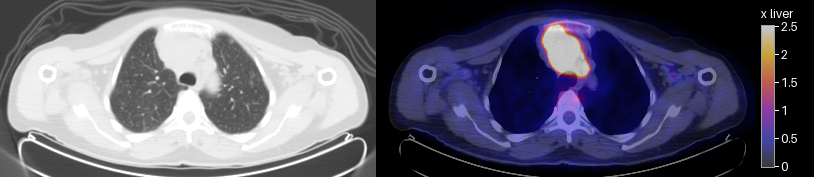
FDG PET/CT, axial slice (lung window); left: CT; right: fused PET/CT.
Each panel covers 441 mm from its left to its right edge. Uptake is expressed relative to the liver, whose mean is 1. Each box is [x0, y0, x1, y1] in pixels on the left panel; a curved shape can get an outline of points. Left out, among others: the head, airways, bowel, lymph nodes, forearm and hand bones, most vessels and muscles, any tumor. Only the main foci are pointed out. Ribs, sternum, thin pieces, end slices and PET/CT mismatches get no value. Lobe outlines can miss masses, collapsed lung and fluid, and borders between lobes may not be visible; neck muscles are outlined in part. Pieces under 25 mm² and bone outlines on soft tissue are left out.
Chest.
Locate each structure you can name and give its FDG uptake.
Left lower lobe at [211, 120, 255, 133]. The left upper lobe is at [199, 33, 268, 124], mean uptake 0.3 times the liver's. Right upper lobe, [110, 28, 186, 132], mean uptake 0.3 times the liver's. Left deep back muscles, [192, 131, 213, 146], mean uptake 0.3 times the liver's. Right deep back muscles [162, 130, 185, 145]: mean uptake 0.3 times the liver's. Left humerus, [318, 67, 335, 85], mean uptake 0.3 times the liver's. The right humerus is at [39, 65, 56, 81], mean uptake 0.2 times the liver's. Left scapula at outline 293,104 300,106 299,110 296,114 289,116 277,132 249,148 244,149 242,147 244,144 251,145 273,133. Right scapula: outline 79,104 84,106 101,131 118,141 128,141 129,145 121,145 104,135 87,116 76,113 73,107. Sternum at [165, 20, 210, 34]. Vertebrae (parts of two levels): [178, 91, 198, 106] and [164, 107, 213, 133] and [186, 129, 191, 141]. Right ribs at [112, 60, 120, 83] and [105, 98, 109, 110] and [168, 107, 177, 121] and [112, 121, 121, 131] and [130, 133, 150, 141]. The left ribs are at [255, 59, 264, 76] and [270, 92, 274, 104] and [200, 108, 207, 121] and [261, 112, 271, 126] and [229, 133, 252, 141].
An area of increased uptake lies in the chest, near the midline, next to the sternum, covering [161, 25, 209, 77]; peak above 2.5 times the liver's mean, the top of the scale.